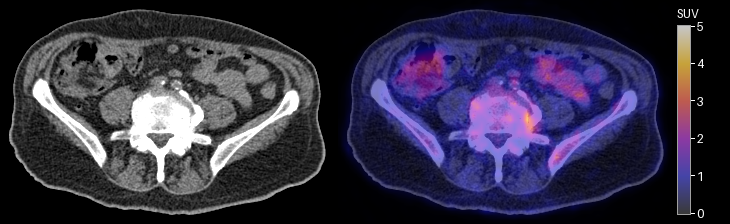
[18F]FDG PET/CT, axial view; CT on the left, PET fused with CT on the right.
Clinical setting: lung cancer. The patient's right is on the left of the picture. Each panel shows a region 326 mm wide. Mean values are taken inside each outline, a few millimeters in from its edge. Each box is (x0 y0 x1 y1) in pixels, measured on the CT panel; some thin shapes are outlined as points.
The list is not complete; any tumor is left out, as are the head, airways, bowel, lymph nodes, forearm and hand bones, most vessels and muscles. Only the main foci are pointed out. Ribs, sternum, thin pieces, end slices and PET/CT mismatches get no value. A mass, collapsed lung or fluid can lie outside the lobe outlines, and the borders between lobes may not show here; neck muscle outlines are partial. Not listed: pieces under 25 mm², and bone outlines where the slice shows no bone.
Level of the iliac crests.
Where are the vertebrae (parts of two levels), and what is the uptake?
Outline 144,96 167,97 178,103 194,117 192,130 210,139 207,144 191,142 190,147 183,147 178,142 171,145 162,159 161,181 157,176 157,157 147,145 133,145 124,138 111,139 113,132 125,131 133,125 134,109 and (173 145 184 154) and (139 146 146 150); SUVmean 1.5.
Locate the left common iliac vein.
At (154 86 165 90).
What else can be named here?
Right iliacus: (71 112 91 128)
Right gluteus medius: outline 46,116 56,117 75,132 84,143 85,150 80,150 57,133 46,121; SUVmean 0.7
Right common iliac artery: (149 76 167 85)
Right ilium: outline 39,79 47,83 56,105 98,139 105,152 101,167 76,132 32,95 32,86; SUVmean 1.2
Left common iliac artery: (171 80 182 90)
Left ilium: outline 291,89 295,89 299,99 295,110 243,142 213,175 209,162 219,145 272,116; SUVmean 1.6
Left iliacus: (229 116 262 135)
Left gluteus medius: outline 282,117 289,120 289,124 275,142 253,155 233,161 234,154 246,142; SUVmean 0.7
Left psoas: (200 96 233 125); SUVmean 0.8
Right deep back muscles: (108 151 155 190); SUVmean 0.7
Right psoas: (100 88 133 122); SUVmean 0.8
Left deep back muscles: (168 157 207 193); SUVmean 0.8